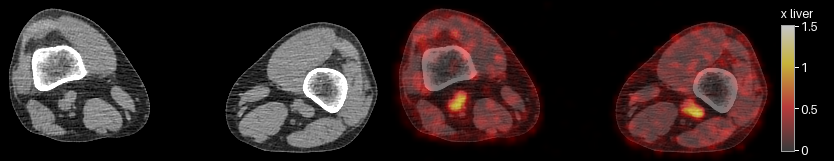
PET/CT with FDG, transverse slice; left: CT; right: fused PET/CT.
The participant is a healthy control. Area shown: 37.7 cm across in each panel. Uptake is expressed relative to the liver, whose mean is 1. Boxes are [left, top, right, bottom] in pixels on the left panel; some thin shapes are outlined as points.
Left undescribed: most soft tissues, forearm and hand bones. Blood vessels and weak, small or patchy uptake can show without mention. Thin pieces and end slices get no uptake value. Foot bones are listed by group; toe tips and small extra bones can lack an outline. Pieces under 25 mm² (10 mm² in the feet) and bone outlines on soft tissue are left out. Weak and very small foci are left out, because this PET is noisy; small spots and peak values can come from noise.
Thigh level.
Left femur, [303, 68, 347, 112], mean uptake 0.1 times the liver's. Right femur, [31, 45, 86, 90], mean uptake 0.1 times the liver's.